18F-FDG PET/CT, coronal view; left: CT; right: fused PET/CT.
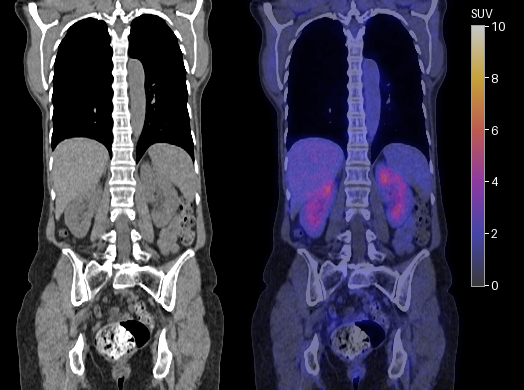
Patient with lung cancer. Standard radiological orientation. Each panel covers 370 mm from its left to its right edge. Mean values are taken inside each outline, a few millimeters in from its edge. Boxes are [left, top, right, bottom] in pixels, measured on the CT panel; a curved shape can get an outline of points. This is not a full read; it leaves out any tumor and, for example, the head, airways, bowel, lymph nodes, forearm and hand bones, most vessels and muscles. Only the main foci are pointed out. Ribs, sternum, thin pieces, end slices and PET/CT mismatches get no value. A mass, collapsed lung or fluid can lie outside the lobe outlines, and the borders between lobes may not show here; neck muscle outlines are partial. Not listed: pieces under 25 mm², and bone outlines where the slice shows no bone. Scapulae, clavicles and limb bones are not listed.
The plane lies in the back part of the trunk.
[{"structure": "left kidney", "location": "[143, 165, 177, 226]", "uptake": "SUVmean about 3.3, above the liver"}, {"structure": "right kidney", "location": "[65, 187, 100, 237]", "uptake": "SUVmean about 3.2, above the liver"}, {"structure": "liver", "location": "[53, 137, 107, 218]", "uptake": "SUVmean about 2.4"}, {"structure": "left lower lobe", "location": "[137, 69, 193, 160]", "uptake": "SUVmean about 0.4, well below the liver"}, {"structure": "right lower lobe", "location": "[51, 66, 112, 155]", "uptake": "SUVmean about 0.3, well below the liver"}, {"structure": "left upper lobe", "location": "[128, 15, 184, 76]", "uptake": "SUVmean about 0.3, well below the liver"}, {"structure": "right upper lobe", "location": "[54, 19, 111, 72]", "uptake": "SUVmean about 0.3, well below the liver"}, {"structure": "spleen", "location": "[148, 142, 194, 200]", "uptake": "SUVmean about 1.7, below the liver"}, {"structure": "aorta", "location": "[127, 60, 145, 138]", "uptake": "SUVmean about 1.8, below the liver"}, {"structure": "left deep back muscles", "location": "[121, 0, 137, 12]", "uptake": "SUVmean about 1.4"}, {"structure": "right deep back muscles", "location": "[96, 0, 113, 14]", "uptake": "SUVmean about 1.3"}, {"structure": "left gluteus maximus", "location": "[176, 300, 208, 389]", "uptake": "SUVmean about 0.7"}, {"structure": "right gluteus maximus", "location": "[35, 283, 66, 389]", "uptake": "SUVmean about 0.7"}, {"structure": "left gluteus medius", "location": "[176, 259, 198, 318]", "uptake": "SUVmean about 0.8"}, {"structure": "right gluteus medius", "location": "[53, 255, 71, 310]", "uptake": "SUVmean about 0.9"}, {"structure": "left psoas", "location": "[135, 176, 153, 241]", "uptake": "SUVmean about 0.9"}, {"structure": "left iliacus", "location": "[164, 259, 175, 269]"}, {"structure": "right psoas", "location": "[91, 182, 107, 237]", "uptake": "SUVmean about 1.1"}, {"structure": "left hip bone", "location": "outline 187,249 192,249 193,254 183,262 178,270 175,281 174,305 171,310 167,310 158,301 162,291 163,277 and [153, 330, 171, 378]", "uptake": "SUVmean about 0.9"}, {"structure": "right hip bone", "location": "[62, 247, 87, 305] and [69, 334, 83, 374]", "uptake": "SUVmean about 0.8"}, {"structure": "sacrum", "location": "[83, 261, 162, 299]", "uptake": "SUVmean about 1.1"}, {"structure": "vertebrae (parts of 17 levels)", "location": "[116, 2, 119, 8] and [113, 9, 123, 16] and [120, 9, 137, 21] and [98, 13, 114, 23] and [111, 30, 127, 44] and [112, 45, 127, 59] and [112, 60, 126, 72] and [112, 73, 125, 85] and [112, 86, 127, 100] and [112, 101, 128, 113] and [112, 114, 129, 130] and [112, 131, 131, 145] and [111, 148, 134, 164] and [109, 167, 134, 183] and [109, 187, 134, 205] and [110, 208, 134, 220] and [130, 229, 140, 239] and [102, 231, 115, 241] and [93, 244, 115, 260] and [132, 244, 150, 260] and [123, 262, 129, 265]", "uptake": "SUVmean about 1.4"}, {"structure": "right ribs", "location": "[81, 13, 100, 18] and [60, 21, 75, 35] and [108, 28, 110, 35] and [54, 39, 59, 50] and [51, 56, 54, 66] and [48, 71, 52, 81] and [49, 88, 52, 102] and [51, 107, 52, 115] and [49, 127, 51, 141] and [49, 157, 51, 170] and [51, 189, 54, 198]"}, {"structure": "left ribs", "location": "outline 138,9 154,9 155,11 159,11 160,13 165,15 167,17 167,20 171,23 169,23 161,16 152,14 151,12 142,12 137,16 and [127, 26, 129, 33] and [174, 30, 181, 40] and [180, 45, 184, 53] and [183, 60, 187, 72] and [187, 82, 189, 95] and [187, 105, 190, 117] and [191, 129, 194, 143] and [195, 159, 196, 171] and [196, 193, 198, 201]"}]
Increased uptake in or close to the left kidney lies at [145, 171, 155, 183], [157, 204, 165, 215] and [160, 176, 163, 179]; brightest of these: peak SUV 5.0 in this picture. On PET there is increased uptake at [74, 202, 78, 207], [75, 214, 80, 222] and [88, 186, 95, 194], in or next to the right kidney (brightest of these: peak SUV 5.1 in this picture).